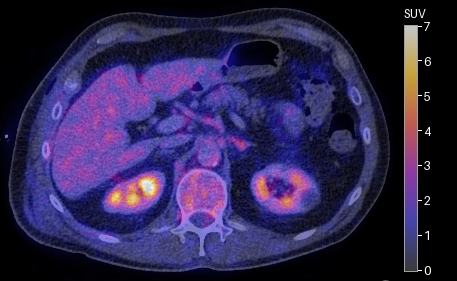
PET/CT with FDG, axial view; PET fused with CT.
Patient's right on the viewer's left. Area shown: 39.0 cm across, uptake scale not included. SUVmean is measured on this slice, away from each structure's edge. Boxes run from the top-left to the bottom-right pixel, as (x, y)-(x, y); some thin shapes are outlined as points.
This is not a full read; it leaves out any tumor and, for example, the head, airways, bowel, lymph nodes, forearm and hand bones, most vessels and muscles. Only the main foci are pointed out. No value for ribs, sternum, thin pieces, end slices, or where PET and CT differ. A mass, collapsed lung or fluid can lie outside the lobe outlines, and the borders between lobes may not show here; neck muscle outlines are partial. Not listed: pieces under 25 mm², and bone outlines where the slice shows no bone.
Abdominal level.
Left adrenal gland: (234, 140)-(255, 150). Right adrenal gland at (159, 150)-(173, 153). The left kidney is at (251, 164)-(318, 213), SUVmean about 2.8. The right kidney is at (103, 171)-(164, 213), SUVmean about 4.3. The liver is at (51, 57)-(219, 198), SUVmean about 2.2. Pancreas, (204, 85)-(264, 121), SUVmean about 1.4. The stomach is at (191, 39)-(283, 93), SUVmean about 0.7. Aorta, (197, 142)-(221, 166), SUVmean about 2.0. Inferior vena cava: (160, 134)-(189, 147). Portal and splenic vein (157, 114)-(186, 132) and (230, 111)-(244, 129): SUVmean about 1.4. The left deep back muscles are at (207, 233)-(283, 261), SUVmean about 0.9. The right deep back muscles are at (125, 234)-(196, 260), SUVmean about 0.9. The vertebra is at (173, 168)-(232, 255), SUVmean about 2.8. The right ribs are at (65, 82)-(75, 87) and (53, 102)-(61, 118) and (42, 142)-(49, 156) and (50, 194)-(62, 210) and (152, 225)-(172, 231) and (99, 234)-(116, 241). Left ribs at (350, 87)-(360, 104) and (364, 128)-(369, 143) and (350, 187)-(361, 204) and (228, 220)-(246, 230) and (296, 228)-(315, 238).
On PET there is increased uptake at (258, 179)-(267, 196) and (282, 197)-(290, 205), in or next to the left kidney (brightest of these: peak SUV 5.2 in this picture). On PET there is increased uptake at (110, 191)-(121, 203), (126, 184)-(139, 205) and (138, 177)-(157, 197), in or next to the right kidney (highest among them: peak over SUV 7, where the scale ends).